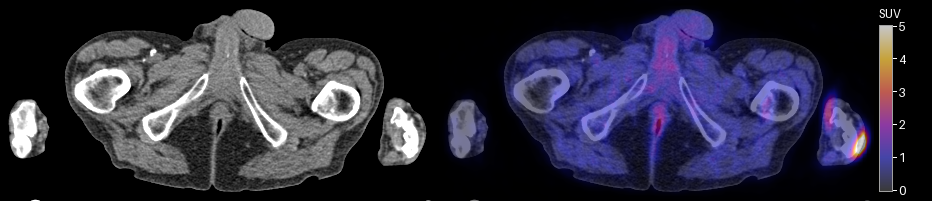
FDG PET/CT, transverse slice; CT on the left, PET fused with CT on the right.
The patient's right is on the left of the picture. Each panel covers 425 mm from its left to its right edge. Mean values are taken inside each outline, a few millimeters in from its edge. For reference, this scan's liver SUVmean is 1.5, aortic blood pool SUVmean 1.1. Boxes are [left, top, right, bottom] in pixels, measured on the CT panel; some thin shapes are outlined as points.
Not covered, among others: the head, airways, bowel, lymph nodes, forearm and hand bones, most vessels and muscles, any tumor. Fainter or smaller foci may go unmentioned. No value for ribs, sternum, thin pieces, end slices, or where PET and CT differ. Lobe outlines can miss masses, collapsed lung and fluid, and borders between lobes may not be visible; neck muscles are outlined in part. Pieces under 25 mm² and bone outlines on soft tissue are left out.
The slice passes through the pelvis.
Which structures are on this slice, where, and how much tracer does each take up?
| Structure | Location | Uptake |
|---|---|---|
| left gluteus maximus | [243, 130, 341, 177] | SUVmean about 0.8 |
| right gluteus maximus | [109, 125, 185, 172] | SUVmean about 0.8 |
| right iliopsoas | [123, 62, 139, 75] | - |
| left inferior pubic (ischiopubic) ramus and ischium | outline 240,76 247,82 260,109 287,133 285,140 277,146 261,132 246,104 238,83 | SUVmean about 0.9 |
| right inferior pubic (ischiopubic) ramus and ischium | outline 208,73 204,89 180,108 167,135 159,140 149,137 144,131 144,116 176,102 | SUVmean about 0.9 |
| left femur | [311, 81, 359, 120] | SUVmean about 0.8 |
| right femur | [75, 69, 129, 112] | SUVmean about 0.4 |
There is a focus of increased uptake in or next to an elbow, forearm or hand (peak over SUV 5, where the scale ends), at [415, 134, 426, 154].